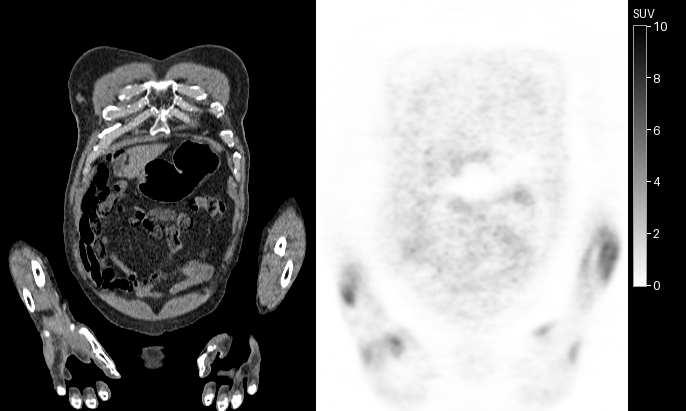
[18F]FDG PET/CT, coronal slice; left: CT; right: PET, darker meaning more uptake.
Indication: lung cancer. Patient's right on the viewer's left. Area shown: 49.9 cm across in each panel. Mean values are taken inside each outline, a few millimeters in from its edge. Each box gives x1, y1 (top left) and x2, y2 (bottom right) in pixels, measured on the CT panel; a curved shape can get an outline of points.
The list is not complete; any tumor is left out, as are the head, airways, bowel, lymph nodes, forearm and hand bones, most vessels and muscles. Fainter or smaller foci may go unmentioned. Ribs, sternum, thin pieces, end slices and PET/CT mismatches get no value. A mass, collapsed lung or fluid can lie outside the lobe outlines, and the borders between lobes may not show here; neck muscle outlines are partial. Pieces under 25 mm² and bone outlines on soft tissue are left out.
The plane lies in the front part of the trunk.
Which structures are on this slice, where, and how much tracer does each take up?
On this slice:
Liver: x1=122 y1=145 x2=164 y2=177
Stomach: x1=136 y1=141 x2=219 y2=200; SUVmean 0.3
Sternum: x1=146 y1=81 x2=175 y2=132
Right rib: x1=103 y1=107 x2=109 y2=117
Left ribs: x1=204 y1=92 x2=207 y2=97 and x1=211 y1=103 x2=222 y2=115
An area of increased uptake lies in or next to an elbow, forearm or hand, covering x1=284 y1=240 x2=300 y2=277; peak SUV 5.8 in this picture. A focus of increased uptake lies in or next to an elbow, forearm or hand, at x1=27 y1=287 x2=36 y2=303; peak SUV 5.8 in this picture. Focal uptake in or next to an elbow, forearm or hand, at x1=76 y1=340 x2=82 y2=344: peak SUV 5.0 in this picture.